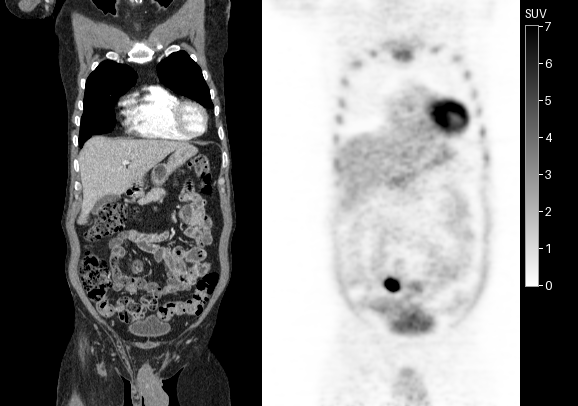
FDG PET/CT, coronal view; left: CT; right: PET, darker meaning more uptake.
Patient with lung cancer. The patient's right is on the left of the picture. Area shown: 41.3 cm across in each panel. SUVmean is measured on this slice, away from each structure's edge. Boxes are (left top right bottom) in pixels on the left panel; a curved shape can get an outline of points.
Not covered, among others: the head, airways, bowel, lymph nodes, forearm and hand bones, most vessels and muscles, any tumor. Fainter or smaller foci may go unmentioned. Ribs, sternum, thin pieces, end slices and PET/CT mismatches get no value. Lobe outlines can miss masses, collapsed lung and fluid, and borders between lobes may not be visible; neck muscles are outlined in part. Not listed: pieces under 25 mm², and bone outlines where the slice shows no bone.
The plane lies in the front part of the trunk.
[{"structure": "bladder", "location": "(130 316 168 335)", "uptake": "SUV up to 5.0 here"}, {"structure": "gallbladder", "location": "(91 194 120 213)", "uptake": "mean SUV 1.1"}, {"structure": "liver", "location": "(76 136 187 223)", "uptake": "mean SUV 2.0"}, {"structure": "lower lobe of the right lung", "location": "(78 136 89 146)"}, {"structure": "middle lobe of the right lung", "location": "(79 93 122 135)", "uptake": "mean SUV 0.3"}, {"structure": "upper lobe of the left lung", "location": "(157 50 212 107)", "uptake": "mean SUV 0.3"}, {"structure": "upper lobe of the right lung", "location": "(84 61 136 96)", "uptake": "mean SUV 0.3"}, {"structure": "pancreas", "location": "(138 187 165 203)"}, {"structure": "stomach with its contents", "location": "outline 188,144 195,147 197,151 172,170 162,183 159,185 152,183 152,168 162,162 165,164 175,149 and (135 191 142 195)", "uptake": "mean SUV 2.1"}, {"structure": "heart muscle", "location": "(171 100 207 136)", "uptake": "above the display maximum of SUV 7"}, {"structure": "right atrium", "location": "(119 97 130 116) and (123 119 128 123)"}, {"structure": "left ventricle", "location": "(184 107 202 131)", "uptake": "mean SUV 4.9"}, {"structure": "right ventricle", "location": "(131 86 189 139)", "uptake": "mean SUV 2.0"}, {"structure": "portal or splenic vein", "location": "(123 160 129 163)"}, {"structure": "sternum", "location": "(128 42 153 62)"}, {"structure": "right ribs", "location": "(107 52 111 57) and (91 62 97 69) and (81 79 84 88) and (78 101 82 109) and (74 116 79 125) and (73 136 76 145) and (74 160 77 170) and (74 181 76 188)"}, {"structure": "left ribs", "location": "(168 45 179 51) and (191 54 195 60) and (202 71 206 79) and (210 89 212 98) and (215 106 217 115) and (218 127 222 138) and (223 151 226 166)"}]
Further areas of uptake in the abdomen or pelvis: (121 277 137 291); peak above the display maximum of SUV 7.